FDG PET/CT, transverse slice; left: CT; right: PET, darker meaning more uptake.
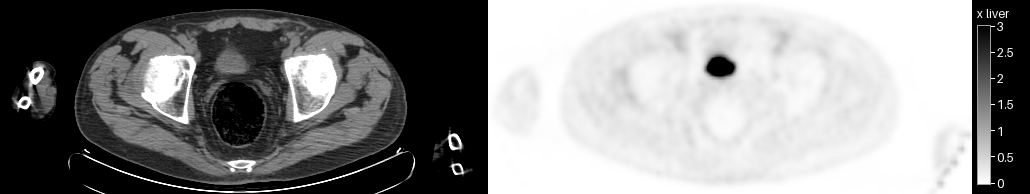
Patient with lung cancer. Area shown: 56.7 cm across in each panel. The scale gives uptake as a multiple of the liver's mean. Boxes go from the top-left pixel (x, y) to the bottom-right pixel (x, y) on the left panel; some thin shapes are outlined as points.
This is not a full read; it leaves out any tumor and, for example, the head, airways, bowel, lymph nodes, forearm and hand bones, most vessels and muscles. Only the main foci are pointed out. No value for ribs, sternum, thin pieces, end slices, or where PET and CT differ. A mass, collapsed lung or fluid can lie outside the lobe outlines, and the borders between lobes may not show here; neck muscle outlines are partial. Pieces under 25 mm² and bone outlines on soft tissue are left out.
Pelvis.
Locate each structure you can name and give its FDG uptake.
Outlined structures:
Urinary bladder: (216, 51) to (245, 73); peak above 3 times the liver's mean, the top of the scale
Left external iliac or femoral artery: (290, 37) to (299, 47)
Right external iliac or femoral artery: (178, 35) to (187, 45)
Left external iliac or femoral vein: (282, 46) to (292, 58)
Right external iliac or femoral vein: (185, 42) to (195, 54)
Left gluteus maximus: outline (372, 113) (376, 115) (375, 122) (364, 136) (290, 166) (264, 168) (285, 148) (307, 134); mean uptake 0.2 times the liver's
Right gluteus maximus: outline (106, 114) (129, 117) (174, 136) (206, 157) (218, 167) (218, 171) (213, 173) (199, 169) (123, 138) (107, 124); mean uptake 0.3 times the liver's
Left gluteus medius: (345, 68) to (386, 117); mean uptake 0.2 times the liver's
Right gluteus medius: (90, 62) to (122, 112); mean uptake 0.3 times the liver's
Left gluteus minimus: (327, 59) to (364, 112); mean uptake 0.3 times the liver's
Right gluteus minimus: (117, 61) to (151, 110); mean uptake 0.4 times the liver's
Left iliopsoas: (297, 32) to (347, 54); mean uptake 0.3 times the liver's
Right iliopsoas: (136, 31) to (182, 55); mean uptake 0.3 times the liver's
Left ilium and acetabulum: (285, 55) to (335, 120); mean uptake 0.1 times the liver's
Right ilium and acetabulum: (144, 56) to (194, 123); mean uptake 0.2 times the liver's
Coccyx or lowest sacrum: (227, 160) to (255, 171)
Right femur: (146, 68) to (171, 90)